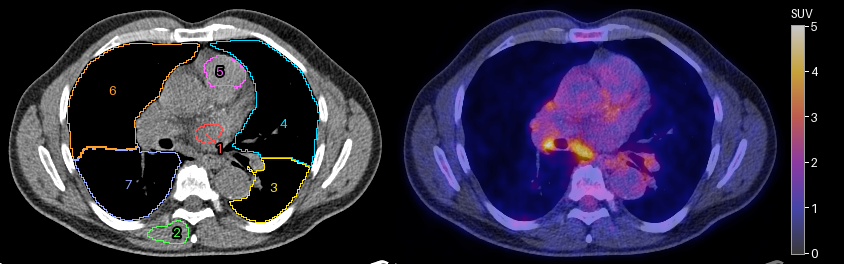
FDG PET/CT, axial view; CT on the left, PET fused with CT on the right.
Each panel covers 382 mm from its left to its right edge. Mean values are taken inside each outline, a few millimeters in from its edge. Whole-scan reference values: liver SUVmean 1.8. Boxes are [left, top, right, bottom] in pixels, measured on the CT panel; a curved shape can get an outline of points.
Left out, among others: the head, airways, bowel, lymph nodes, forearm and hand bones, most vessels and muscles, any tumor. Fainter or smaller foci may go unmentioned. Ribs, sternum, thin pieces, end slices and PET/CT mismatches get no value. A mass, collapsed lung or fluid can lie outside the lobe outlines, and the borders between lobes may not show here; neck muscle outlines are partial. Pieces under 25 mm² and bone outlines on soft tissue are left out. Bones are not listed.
The slice passes through the chest.
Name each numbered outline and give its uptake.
1: left atrium
2: right deep back muscles, SUVmean 0.7
3: left lower lobe, SUVmean 0.7, well below the liver
4: left upper lobe, SUVmean 0.6, well below the liver
5: right ventricular outflow tract at its junction with the pulmonary artery, SUVmean 1.6, similar to the liver
6: right upper lobe, SUVmean 0.5, well below the liver
7: right lower lobe, SUVmean 0.8, below the liver
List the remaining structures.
Aorta: [167, 73, 205, 109] and [215, 166, 249, 199]; SUVmean 1.5, below the liver
Pulmonary artery: [143, 124, 175, 142] and [212, 86, 235, 100]; SUVmean 2.0, similar to the liver
Left deep back muscles: [198, 220, 237, 242]; SUVmean 0.8
Focal uptake in the chest, right of the midline, next to the right lower lobe and the pulmonary artery, at [146, 140, 161, 151]: peak above SUV 5, the top of the scale. There is a focus of increased uptake in the chest, near the midline, next to the right lower lobe (peak SUV 4.4 in this picture), at [171, 137, 199, 163]. There is a focus of increased uptake in the chest, right of the midline, next to the right upper lobe (peak SUV 3.2 in this picture), at [151, 102, 160, 109]. There is a focus of increased uptake in the chest, left of the midline, next to the aorta (peak SUV 2.8 in this picture), at [223, 154, 229, 162].